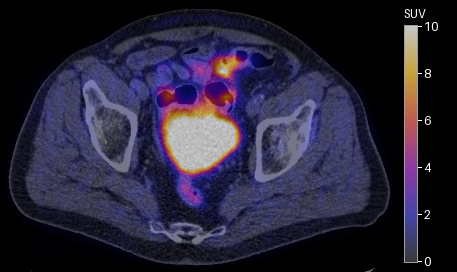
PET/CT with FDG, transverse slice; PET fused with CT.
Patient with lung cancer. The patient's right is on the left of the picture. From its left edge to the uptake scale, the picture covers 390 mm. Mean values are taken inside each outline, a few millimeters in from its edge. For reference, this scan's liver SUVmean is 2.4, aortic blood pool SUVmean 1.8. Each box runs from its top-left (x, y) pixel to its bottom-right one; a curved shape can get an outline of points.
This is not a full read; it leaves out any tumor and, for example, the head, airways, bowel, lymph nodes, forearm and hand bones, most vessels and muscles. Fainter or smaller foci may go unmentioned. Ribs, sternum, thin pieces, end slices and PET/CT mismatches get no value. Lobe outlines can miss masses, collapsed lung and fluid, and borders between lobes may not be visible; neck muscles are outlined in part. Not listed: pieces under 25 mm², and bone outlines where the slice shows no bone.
Pelvic level.
Structures:
Urinary bladder: (164, 116) to (239, 170); peak over SUV 10, where the scale ends
Left external iliac artery: (257, 93) to (264, 101)
Right external iliac artery: (129, 79) to (141, 88)
Left external iliac vein: (246, 96) to (259, 115)
Right external iliac vein: (137, 83) to (148, 99)
Left gluteus maximus: outline (362, 170) (367, 180) (367, 192) (364, 202) (356, 209) (286, 222) (244, 241) (229, 238) (229, 230) (260, 206) (285, 197) (313, 196) (333, 190) (350, 182); SUVmean about 0.6
Right gluteus maximus: outline (36, 151) (54, 173) (72, 185) (130, 206) (147, 225) (147, 235) (133, 235) (111, 222) (34, 198) (29, 189) (28, 173); SUVmean about 0.6
Left gluteus medius: outline (339, 102) (350, 109) (350, 150) (358, 159) (361, 170) (344, 184) (307, 192) (291, 190) (291, 183) (307, 179) (330, 155) (333, 134) (323, 116); SUVmean about 0.9
Right gluteus medius: (36, 89) to (76, 175); SUVmean about 0.8
Left gluteus minimus: outline (323, 122) (329, 129) (329, 138) (318, 161) (302, 175) (286, 179) and (322, 102) to (332, 115); SUVmean about 0.8
Right gluteus minimus: (63, 82) to (98, 159); SUVmean about 0.7
Left iliopsoas: (260, 77) to (319, 115); SUVmean about 0.8
Right iliopsoas: (85, 63) to (135, 107); SUVmean about 1.0
Left ilium and acetabulum: (254, 100) to (315, 181); SUVmean about 0.6
Right ilium and acetabulum: (83, 80) to (136, 172); SUVmean about 0.5
Sacrum: (149, 222) to (225, 242); SUVmean about 0.6
On PET there is increased uptake at (159, 88) to (240, 175), in or next to the urinary bladder (peak over SUV 10, where the scale ends).
Further areas of uptake in the abdomen or pelvis: (210, 54) to (242, 79), (183, 184) to (197, 200) and (196, 66) to (207, 73); brightest of these: peak over SUV 10, where the scale ends.